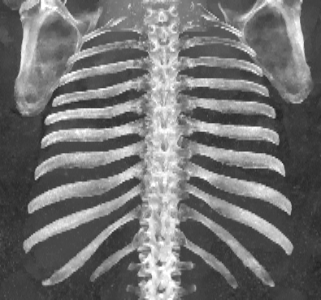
CT, coronal projection of the back half of the rib cage (maximum intensity).
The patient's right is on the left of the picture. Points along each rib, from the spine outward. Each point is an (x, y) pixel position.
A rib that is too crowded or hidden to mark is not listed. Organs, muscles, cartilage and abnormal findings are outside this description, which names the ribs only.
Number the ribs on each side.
Right 1st rib: (131, 13) (112, 20)
Right 2nd rib: (133, 27) (112, 29) (92, 35)
Right 3rd rib: (134, 43) (113, 46) (92, 51)
Right 4th rib: (134, 63) (113, 67) (93, 72)
Right 5th rib: (134, 83) (113, 90) (92, 93)
Right 6th rib: (134, 106) (113, 110) (92, 112)
Right 7th rib: (134, 126) (113, 132) (92, 134)
Right 8th rib: (134, 149) (113, 155) (92, 160)
Right 9th rib: (133, 171) (112, 182) (90, 188)
Right 10th rib: (132, 192) (110, 206) (89, 215)
Right 11th rib: (131, 215) (109, 230) (88, 251)
Right 12th rib: (130, 247) (109, 262) (90, 279)
Left 1st rib: (211, 15)
Left 2nd rib: (191, 24) (212, 24)
Left 3rd rib: (192, 42) (213, 40) (234, 43)
Left 4th rib: (193, 62) (213, 62) (234, 62)
Left 5th rib: (192, 83) (213, 82) (234, 84)
Left 6th rib: (192, 102) (213, 103) (234, 106)
Left 7th rib: (192, 124) (213, 128) (234, 131)
Left 8th rib: (192, 147) (213, 153) (233, 158)
Left 9th rib: (191, 169) (212, 178) (232, 185)
Left 10th rib: (190, 189) (211, 200) (231, 211)
Left 11th rib: (189, 212) (209, 223) (230, 241)
Left 12th rib: (188, 244) (209, 259) (231, 279)